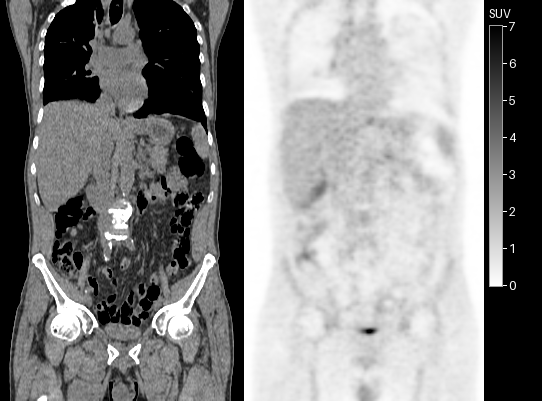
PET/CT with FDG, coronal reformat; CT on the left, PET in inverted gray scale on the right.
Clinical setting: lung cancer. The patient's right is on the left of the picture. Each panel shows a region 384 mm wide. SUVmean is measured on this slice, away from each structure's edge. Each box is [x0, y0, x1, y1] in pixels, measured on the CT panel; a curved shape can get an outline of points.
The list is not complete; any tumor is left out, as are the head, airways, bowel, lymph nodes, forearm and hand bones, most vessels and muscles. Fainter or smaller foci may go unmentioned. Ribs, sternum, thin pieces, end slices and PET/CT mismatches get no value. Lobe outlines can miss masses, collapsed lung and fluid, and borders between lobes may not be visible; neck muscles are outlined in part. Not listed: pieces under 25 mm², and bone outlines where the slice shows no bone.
The plane lies in the middle of the trunk.
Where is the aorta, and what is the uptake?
At [119, 133, 135, 194] and [112, 26, 133, 44]; mean SUV 1.7.
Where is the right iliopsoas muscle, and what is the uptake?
At [50, 270, 83, 303] and [48, 343, 61, 363]; mean SUV 0.9.
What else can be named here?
Left gluteus medius: [209, 285, 219, 306]
Left iliopsoas muscle: outline 198,264 200,264 200,271 190,286 176,301 165,303 160,282 161,275 163,275 169,289 173,283 190,274 and [183, 334, 198, 363]; mean SUV 0.8
Stomach with its contents: [132, 118, 174, 145]; mean SUV 1.8
Bladder: [104, 324, 139, 338]; peak above the display maximum of SUV 7
Left atrium: [100, 67, 141, 102]; mean SUV 1.5
Left iliac artery: [128, 238, 134, 248]
Right atrium: [102, 92, 108, 98]
Right iliac artery: [104, 242, 110, 259] and [84, 287, 89, 293]
Right iliac bone and acetabulum: outline 36,253 42,255 45,267 64,295 76,304 83,305 94,317 96,322 94,331 84,333 82,324 73,316 58,312 56,300 48,289 44,275 32,261 32,257; mean SUV 1.3
Left femur: [167, 315, 192, 340]; mean SUV 0.5
Right iliac vein: [101, 238, 106, 246]
Left adrenal: [139, 148, 144, 160]
Left external iliac vein: [154, 302, 160, 308]
Pulmonary artery: [95, 45, 141, 65]; mean SUV 1.5
Left pubis: [128, 343, 139, 363]
Vertebrae (parts of two levels): [109, 206, 130, 228] and [105, 232, 110, 239] and [115, 236, 123, 239]
Right external iliac vein: [84, 294, 91, 304]
Left ventricle: [128, 94, 139, 104]
Right ribs: [62, 0, 74, 6] and [48, 13, 53, 21] and [41, 30, 45, 36] and [39, 41, 43, 50] and [39, 56, 43, 65] and [39, 77, 43, 91] and [37, 109, 42, 121] and [34, 137, 37, 147] and [31, 163, 34, 173] and [34, 193, 38, 203]
Left iliac vein: [123, 240, 128, 248]
Left gluteus minimus: [198, 274, 214, 318]; mean SUV 0.9
IVC: [92, 142, 113, 200] and [95, 94, 113, 115]; mean SUV 1.8
Upper lobe of the right lung: [44, 0, 102, 61]; mean SUV 0.5
Pancreas: [147, 146, 167, 168]; mean SUV 1.6
Right gluteus minimus: [36, 270, 48, 312]; mean SUV 0.8
Right gluteus medius: [24, 281, 35, 310]; mean SUV 0.7
Lower lobe of the right lung: [43, 79, 99, 104]; mean SUV 0.4
Upper lobe of the left lung: [142, 15, 202, 111]; mean SUV 0.6
Left iliac bone and acetabulum: outline 206,253 212,255 214,261 204,275 202,286 194,296 190,310 173,314 172,318 165,324 164,333 156,333 152,329 152,320 156,313 164,305 174,304 185,295 200,273; mean SUV 1.3
Lower lobe of the left lung: [153, 97, 200, 123]; mean SUV 0.4
Liver: [36, 101, 118, 211]; mean SUV 1.9
Heart muscle: [123, 92, 145, 111]
Left ribs: [183, 6, 188, 12] and [194, 22, 200, 29] and [197, 36, 201, 44] and [199, 52, 202, 63] and [200, 75, 204, 87] and [203, 101, 207, 115] and [208, 131, 211, 143] and [211, 163, 214, 173] and [208, 191, 212, 200]
Left external iliac artery: [158, 296, 162, 301]
Right pubis: [107, 345, 117, 364]
Spleen: [191, 124, 206, 156]; mean SUV 1.9
Right femur: [50, 313, 80, 340] and [37, 395, 46, 400]; mean SUV 0.6
Middle lobe of the right lung: [43, 58, 96, 100]; mean SUV 0.6
Increased uptake in or close to the bladder lies at [118, 328, 131, 333]; peak above the display maximum of SUV 7.